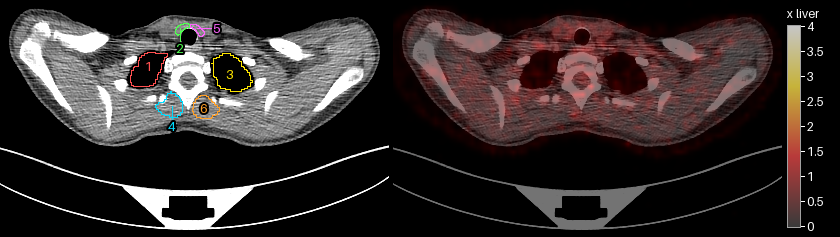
PET/CT with FDG, transverse slice; left: CT; right: fused PET/CT.
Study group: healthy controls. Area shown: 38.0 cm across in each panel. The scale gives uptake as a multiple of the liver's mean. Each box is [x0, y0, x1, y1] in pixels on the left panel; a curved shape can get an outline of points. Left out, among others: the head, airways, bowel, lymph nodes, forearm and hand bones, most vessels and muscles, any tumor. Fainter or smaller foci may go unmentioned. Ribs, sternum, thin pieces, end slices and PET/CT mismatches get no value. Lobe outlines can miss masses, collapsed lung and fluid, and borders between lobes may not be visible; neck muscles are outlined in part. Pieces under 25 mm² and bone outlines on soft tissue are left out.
Level of the thoracic inlet.
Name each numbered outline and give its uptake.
1: right upper lobe, mean uptake 0.4 times the liver's
2: right thyroid lobe
3: left upper lobe, mean uptake 0.3 times the liver's
4: right deep back muscles, mean uptake 0.4 times the liver's
5: left thyroid lobe
6: left deep back muscles, mean uptake 0.4 times the liver's
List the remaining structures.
Left clavicle: [270, 39, 317, 60] and [326, 46, 331, 51]; mean uptake 0.3 times the liver's
Right clavicle: [53, 31, 108, 52]; mean uptake 0.4 times the liver's
Left scapula: outline 342,39 347,42 344,53 355,52 358,56 360,77 316,110 340,75 340,63 332,48 and [267, 93, 276, 106]; mean uptake 0.2 times the liver's
Right scapula: outline 40,22 45,23 52,33 44,47 44,62 70,110 57,100 22,58 23,43 31,29 and [99, 88, 111, 125]; mean uptake 0.2 times the liver's
Vertebrae (parts of two levels): [172, 53, 203, 64] and [169, 67, 206, 109]
Right ribs: [124, 56, 137, 64] and [164, 60, 172, 71] and [115, 79, 126, 90] and [146, 95, 155, 101]
Left ribs: [243, 58, 254, 64] and [203, 63, 210, 72] and [255, 79, 263, 89] and [220, 98, 241, 106]